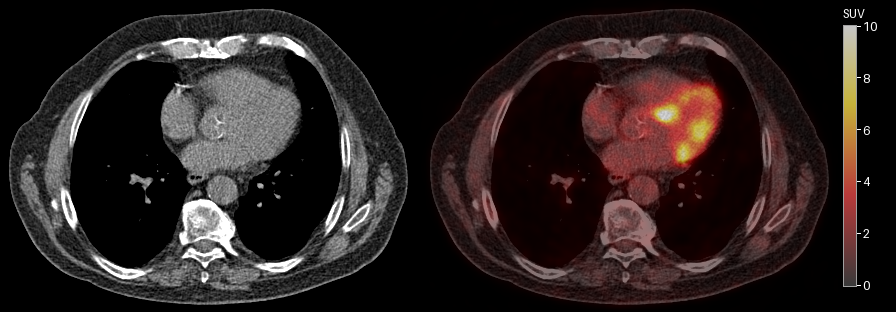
FDG PET/CT, axial slice; CT on the left, PET fused with CT on the right.
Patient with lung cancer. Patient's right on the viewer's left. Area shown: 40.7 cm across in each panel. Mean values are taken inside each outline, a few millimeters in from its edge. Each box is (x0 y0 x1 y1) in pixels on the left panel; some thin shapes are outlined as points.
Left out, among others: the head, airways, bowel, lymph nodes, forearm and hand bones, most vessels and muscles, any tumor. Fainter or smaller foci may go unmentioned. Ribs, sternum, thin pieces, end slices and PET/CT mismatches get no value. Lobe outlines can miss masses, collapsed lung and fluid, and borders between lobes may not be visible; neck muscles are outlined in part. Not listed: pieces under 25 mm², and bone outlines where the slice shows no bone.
Thoracic level.
Left lower lobe, (235 126 339 259), SUVmean 0.5. Right lower lobe, (72 126 189 265), SUVmean 0.4. The right middle lobe is at (76 62 174 142), SUVmean 0.3. The left upper lobe is at (289 56 337 135), SUVmean 0.3. The myocardium is at outline 269,83 288,86 296,94 300,105 299,119 292,135 277,153 269,158 258,158 256,152 271,142 283,127 287,116 286,102 280,96 267,96 248,113 230,110 229,106, SUVmean 5.1. Left atrium (181 134 255 173): SUVmean 1.9. Right atrium (158 86 199 141): SUVmean 1.7. Left ventricle, (223 96 286 151), SUVmean 4.2. Right ventricle (193 68 269 105): SUVmean 1.5. Aorta, (207 176 237 204) and (200 108 222 136), SUVmean 1.7. Left deep back muscles (210 262 252 282): SUVmean 0.7. Right deep back muscles (155 262 199 282): SUVmean 0.7. The left scapula is at (344 204 369 230). The right scapula is at (53 201 57 207). Sternum at (199 40 225 57). Vertebrae (parts of two levels), (184 200 225 242) and (181 249 223 265) and (201 271 208 281), SUVmean 1.0. The right ribs are at (70 94 91 145) and (63 189 77 230) and (180 234 185 244) and outline 95,257 106,260 119,268 151,270 134,278 121,278 99,264. Left ribs: (341 129 349 168) and (326 197 342 235) and (221 238 236 255) and (255 259 299 272).